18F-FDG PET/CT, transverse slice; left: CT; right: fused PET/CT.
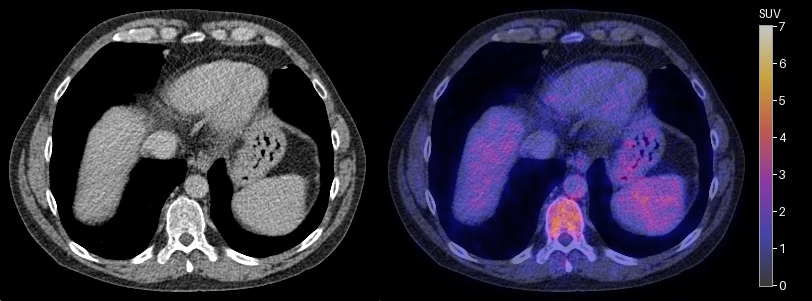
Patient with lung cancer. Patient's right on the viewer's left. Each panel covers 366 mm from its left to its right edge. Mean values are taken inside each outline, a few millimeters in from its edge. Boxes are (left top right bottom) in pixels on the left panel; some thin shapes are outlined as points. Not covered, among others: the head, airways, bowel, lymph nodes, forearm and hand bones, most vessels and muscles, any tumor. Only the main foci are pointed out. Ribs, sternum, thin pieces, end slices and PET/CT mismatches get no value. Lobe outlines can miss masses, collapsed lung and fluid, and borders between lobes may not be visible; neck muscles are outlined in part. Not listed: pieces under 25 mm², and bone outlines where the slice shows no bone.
Lower chest and upper abdomen.
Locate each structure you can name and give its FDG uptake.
The liver is at (77 109 144 217), SUVmean about 1.9. The left lower lobe is at outline 311,92 323,101 332,146 332,182 323,216 304,239 283,251 267,256 240,253 223,237 211,216 208,172 217,160 224,161 232,184 230,212 242,229 262,237 284,237 293,232 307,219 319,196 319,146 306,131 280,119 271,106, SUVmean about 0.5. The right lower lobe is at (51 90 186 259), SUVmean about 0.4. The right middle lobe is at (57 43 164 106), SUVmean about 0.2. The left upper lobe is at (270 66 315 105), SUVmean about 0.3. The spleen is at (234 175 304 234), SUVmean about 2.5. The stomach is at (231 117 286 183), SUVmean about 2.0. The myocardium is at (208 66 269 136), SUVmean about 1.5. Left ventricle at (240 73 261 97). Right ventricle (168 60 249 116): SUVmean about 1.3. Aorta (183 175 209 197): SUVmean about 1.8. Inferior vena cava, (143 130 176 159), SUVmean about 1.3. Left deep back muscles (194 254 249 279): SUVmean about 0.9. Right deep back muscles (130 254 184 277): SUVmean about 1.1. The vertebrae (parts of two levels) are at (157 197 216 263) and (187 261 192 271), SUVmean about 3.4. The right ribs are at (54 78 69 100) and (45 138 52 160) and (46 190 56 214) and (70 243 98 262) and (134 247 152 262). Left ribs at (313 80 326 99) and (331 130 338 148) and (330 178 338 199) and (297 229 321 251) and (225 249 256 263).